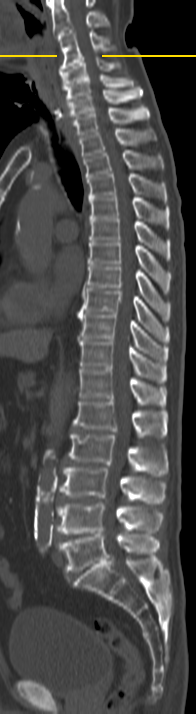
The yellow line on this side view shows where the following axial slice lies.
The line runs through the body of C4.
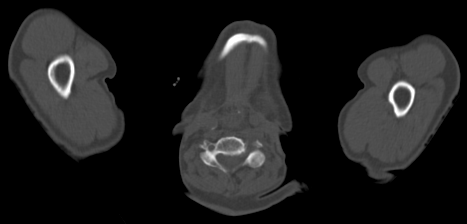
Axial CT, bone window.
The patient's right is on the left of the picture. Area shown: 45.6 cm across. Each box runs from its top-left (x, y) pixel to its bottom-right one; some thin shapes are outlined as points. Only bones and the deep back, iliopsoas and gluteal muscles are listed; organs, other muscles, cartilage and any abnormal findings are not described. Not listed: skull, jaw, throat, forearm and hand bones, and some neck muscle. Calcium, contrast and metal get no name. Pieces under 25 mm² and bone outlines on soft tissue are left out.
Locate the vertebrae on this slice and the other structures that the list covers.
[{"structure": "C4 vertebra", "location": "(200, 136) to (244, 172) and (247, 153) to (264, 167) and (254, 140) to (261, 147)"}, {"structure": "part of C5", "location": "(244, 151) to (259, 162)"}, {"structure": "left humerus", "location": "(388, 81) to (414, 118)"}, {"structure": "right humerus", "location": "(48, 55) to (74, 99)"}]